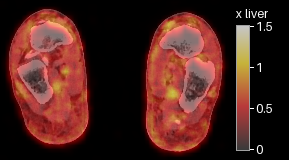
FDG PET/CT, axial slice; fused image.
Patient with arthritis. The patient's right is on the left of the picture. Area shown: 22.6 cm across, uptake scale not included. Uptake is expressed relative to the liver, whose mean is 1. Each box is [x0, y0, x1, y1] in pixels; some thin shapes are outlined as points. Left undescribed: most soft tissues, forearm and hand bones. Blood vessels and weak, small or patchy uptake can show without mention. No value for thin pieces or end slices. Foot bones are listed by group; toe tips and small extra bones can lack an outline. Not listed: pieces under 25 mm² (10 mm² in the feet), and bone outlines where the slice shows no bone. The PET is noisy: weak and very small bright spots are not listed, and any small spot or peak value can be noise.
Ankle or foot level.
| Structure | Location | Uptake |
|---|---|---|
| left tarsal bones | [160, 22, 214, 113] and [170, 119, 179, 127] | about 0.2 x liver |
| right tarsal bones | [17, 19, 73, 104] | about 0.2 x liver |